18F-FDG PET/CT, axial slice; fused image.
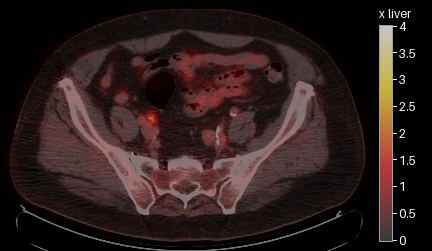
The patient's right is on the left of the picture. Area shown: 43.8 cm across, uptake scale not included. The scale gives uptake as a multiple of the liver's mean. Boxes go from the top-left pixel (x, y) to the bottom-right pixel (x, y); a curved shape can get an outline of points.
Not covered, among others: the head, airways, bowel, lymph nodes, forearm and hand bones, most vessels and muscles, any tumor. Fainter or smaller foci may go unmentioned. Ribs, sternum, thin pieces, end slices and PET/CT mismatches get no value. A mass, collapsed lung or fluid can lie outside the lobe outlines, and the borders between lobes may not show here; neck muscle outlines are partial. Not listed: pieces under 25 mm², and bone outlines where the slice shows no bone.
Pelvis.
Left iliac artery at (230, 107) to (237, 115). The right iliac artery is at (137, 116) to (145, 124). Left iliac vein: (205, 131) to (225, 145). Right iliac vein: (141, 123) to (152, 137). Left deep back muscles (191, 197) to (215, 214): mean uptake 0.3 times the liver's. Right deep back muscles (155, 196) to (180, 215): mean uptake 0.3 times the liver's. Left gluteus maximus, (243, 186) to (285, 209), mean uptake 0.2 times the liver's. Right gluteus maximus, outline (63, 179) (77, 180) (112, 194) (125, 201) (128, 210) (122, 211) (69, 191) (61, 184), mean uptake 0.2 times the liver's. The left gluteus medius is at (249, 110) to (324, 192), mean uptake 0.2 times the liver's. Right gluteus medius, (39, 113) to (121, 190), mean uptake 0.3 times the liver's. Right gluteus minimus at outline (59, 98) (62, 99) (73, 123) (92, 146) (83, 143) (62, 120) (56, 107). The left iliacus is at outline (291, 92) (291, 105) (281, 130) (264, 146) (250, 150) (249, 143) (280, 116), mean uptake 0.2 times the liver's. Left psoas (228, 112) to (254, 142): mean uptake 0.2 times the liver's. Right iliopsoas (83, 99) to (137, 146): mean uptake 0.3 times the liver's. The left ilium is at outline (298, 82) (310, 85) (313, 92) (305, 105) (300, 125) (257, 166) (236, 201) (234, 211) (225, 214) (218, 203) (221, 186) (235, 175) (243, 156) (261, 150) (277, 136) (287, 117), mean uptake 0.4 times the liver's. Right ilium, outline (66, 78) (71, 81) (97, 134) (109, 145) (127, 153) (135, 173) (150, 187) (154, 201) (147, 214) (137, 210) (105, 154) (73, 122) (65, 93) (59, 86) (59, 82), mean uptake 0.5 times the liver's. The sacrum is at (131, 156) to (239, 206), mean uptake 0.5 times the liver's.